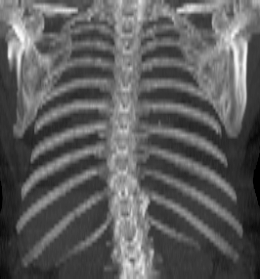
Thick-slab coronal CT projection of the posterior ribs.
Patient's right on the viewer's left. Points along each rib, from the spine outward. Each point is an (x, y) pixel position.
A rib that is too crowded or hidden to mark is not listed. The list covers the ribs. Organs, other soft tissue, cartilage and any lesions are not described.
Right 1st rib: (100, 4)
Left 1st rib: (158, 3)
Right 2nd rib: (99, 16) (78, 16)
Left 2nd rib: (157, 14)
Right 3rd rib: (99, 28) (78, 28)
Left 3rd rib: (157, 28)
Right 4th rib: (98, 43) (77, 45)
Left 4th rib: (157, 41) (177, 44)
Right 5th rib: (98, 62) (77, 62)
Left 5th rib: (157, 62) (178, 63)
Right 6th rib: (98, 80) (76, 83) (54, 92)
Left 6th rib: (156, 85) (176, 85) (197, 91)
Right 7th rib: (96, 103) (75, 105) (53, 115)
Left 7th rib: (154, 105) (174, 107) (195, 114)
Right 8th rib: (94, 126) (73, 133) (52, 142)
Left 8th rib: (152, 128) (173, 132) (193, 139)
Right 9th rib: (93, 151) (72, 156) (51, 167)
Left 9th rib: (151, 150) (172, 157) (193, 166)
Right 10th rib: (92, 171) (73, 182) (53, 194)
Left 10th rib: (151, 172) (172, 182) (195, 193)
Right 11th rib: (95, 198) (77, 212) (58, 228)
Left 11th rib: (153, 196) (175, 207) (199, 226)
Right 12th rib: (100, 230) (82, 245) (62, 257)
Left 12th rib: (158, 225) (180, 237)